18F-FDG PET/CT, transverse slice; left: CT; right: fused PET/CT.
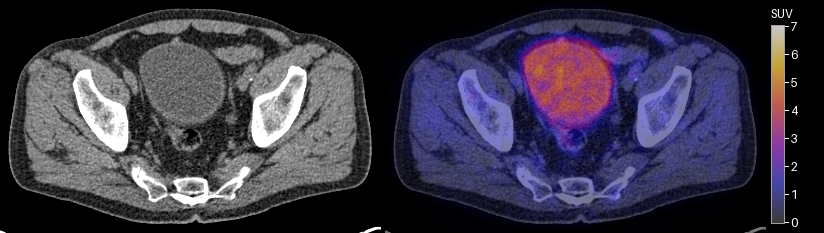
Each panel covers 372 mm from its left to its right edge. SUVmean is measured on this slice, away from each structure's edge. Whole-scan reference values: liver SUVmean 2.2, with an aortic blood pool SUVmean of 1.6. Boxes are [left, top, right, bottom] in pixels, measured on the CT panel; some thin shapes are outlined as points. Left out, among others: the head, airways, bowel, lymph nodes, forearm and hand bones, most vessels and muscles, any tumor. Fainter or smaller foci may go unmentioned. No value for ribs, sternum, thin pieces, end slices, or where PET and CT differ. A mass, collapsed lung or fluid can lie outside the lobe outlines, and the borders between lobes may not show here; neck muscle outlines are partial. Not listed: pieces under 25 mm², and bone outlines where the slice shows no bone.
The slice passes through the pelvis.
The urinary bladder is at [140, 42, 218, 117], peak SUV 5.0 in this picture. The left iliac artery is at [245, 63, 256, 79]. Right iliac artery at [123, 69, 131, 80]. Left iliac vein at [237, 72, 248, 90]. Right iliac vein: [128, 75, 138, 93]. The left gluteus maximus is at [236, 152, 348, 204], SUVmean 0.6. Right gluteus maximus, outline 31,144 63,163 119,175 144,192 147,205 140,207 115,197 40,179 29,164, SUVmean 0.6. Left gluteus medius, [274, 69, 352, 159], SUVmean 0.9. The right gluteus medius is at outline 32,78 39,78 45,84 51,107 59,119 94,151 107,158 108,164 74,157 62,148 48,150 32,140 28,131 28,88, SUVmean 0.9. Left gluteus minimus outline 317,66 324,69 321,102 301,130 285,137 305,107 311,72: SUVmean 0.8. The right gluteus minimus is at outline 55,71 64,74 74,110 87,123 98,140 96,142 80,133 55,105 49,79, SUVmean 0.9. Left iliopsoas [252, 46, 312, 91]: SUVmean 0.8. The right iliopsoas is at [69, 55, 125, 102], SUVmean 0.8. Left ilium [252, 66, 305, 147]: SUVmean 1.0. The right ilium is at [74, 71, 127, 150] and [132, 168, 138, 176], SUVmean 1.1. Sacrum, [137, 171, 244, 205], SUVmean 0.8.
On PET there is increased uptake at [142, 56, 163, 77], [157, 64, 181, 103] and [185, 62, 219, 90], in or next to the urinary bladder (brightest of these: peak SUV 5.1 in this picture).